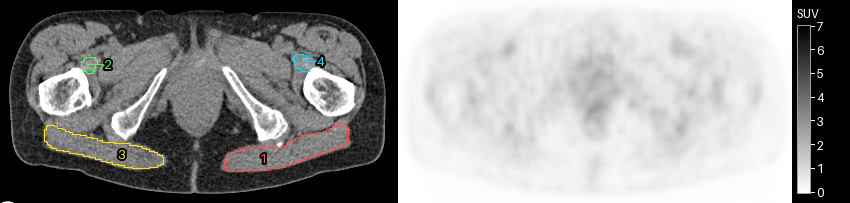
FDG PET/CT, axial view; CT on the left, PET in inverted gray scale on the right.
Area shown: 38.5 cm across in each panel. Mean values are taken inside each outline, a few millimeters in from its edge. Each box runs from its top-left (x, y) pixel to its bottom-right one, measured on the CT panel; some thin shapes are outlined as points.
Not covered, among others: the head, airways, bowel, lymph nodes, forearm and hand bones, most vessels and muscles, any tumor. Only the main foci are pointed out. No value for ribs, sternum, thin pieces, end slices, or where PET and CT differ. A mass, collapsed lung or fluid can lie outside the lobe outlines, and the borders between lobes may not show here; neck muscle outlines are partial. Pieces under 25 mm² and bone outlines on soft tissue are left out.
Pelvic level.
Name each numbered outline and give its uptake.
1: left gluteus maximus, mean SUV 0.6
2: right iliopsoas muscle
3: right gluteus maximus, mean SUV 0.7
4: left iliopsoas muscle, mean SUV 1.1
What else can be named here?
Left ischiopubic ramus and ischium: outline (218, 65) (231, 69) (245, 90) (261, 105) (280, 112) (286, 123) (280, 136) (261, 141) (252, 115); mean SUV 1.2
Right ischiopubic ramus and ischium: outline (163, 69) (166, 69) (165, 74) (136, 131) (124, 139) (113, 130) (113, 115) (125, 111) (142, 98); mean SUV 0.9
Left femur: (303, 67) to (354, 116); mean SUV 0.9
Right femur: (39, 68) to (93, 115); mean SUV 0.8